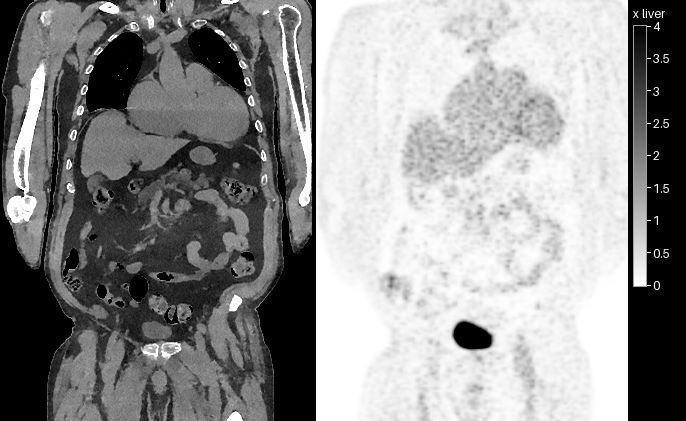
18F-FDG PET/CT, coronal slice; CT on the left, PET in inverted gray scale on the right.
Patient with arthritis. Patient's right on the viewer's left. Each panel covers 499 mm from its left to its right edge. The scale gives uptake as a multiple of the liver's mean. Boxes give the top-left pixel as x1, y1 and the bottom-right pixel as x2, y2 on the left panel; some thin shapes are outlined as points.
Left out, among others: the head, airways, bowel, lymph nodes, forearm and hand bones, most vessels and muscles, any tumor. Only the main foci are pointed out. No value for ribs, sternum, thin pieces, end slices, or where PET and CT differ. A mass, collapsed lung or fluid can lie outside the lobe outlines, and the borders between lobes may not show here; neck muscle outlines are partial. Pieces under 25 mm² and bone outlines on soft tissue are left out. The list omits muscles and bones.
The plane lies in the middle of the trunk.
On this slice:
- Urinary bladder: x1=142 y1=320 x2=171 y2=339; peak over 4 x liver, where the scale ends
- Gallbladder: x1=87 y1=174 x2=103 y2=190; mean uptake 0.4 times the liver's
- Liver: x1=79 y1=109 x2=187 y2=179; here 0.9 times the whole liver's mean
- Right middle lobe: x1=86 y1=79 x2=132 y2=110; mean uptake 0.2 times the liver's
- Left upper lobe: x1=189 y1=26 x2=245 y2=89; mean uptake 0.2 times the liver's
- Right upper lobe: x1=89 y1=31 x2=141 y2=83; mean uptake 0.2 times the liver's
- Pancreas: outline 182,169 190,171 192,180 195,180 201,172 212,179 209,180 207,186 200,186 194,189 186,186 181,179 169,179 169,176 166,175 163,186 159,186 154,190 153,198 147,199 144,204 138,201 138,192 143,187 152,181 160,179 161,176 170,171 179,172; mean uptake 0.3 times the liver's
- Stomach: x1=189 y1=145 x2=215 y2=164; mean uptake 0.4 times the liver's
- Left thyroid lobe: x1=161 y1=14 x2=170 y2=18
- Right thyroid lobe: x1=152 y1=7 x2=162 y2=18
- Myocardium: x1=188 y1=85 x2=248 y2=140; mean uptake 1.0 times the liver's
- Right atrium: x1=127 y1=80 x2=184 y2=131; mean uptake 0.9 times the liver's
- Left ventricle: x1=204 y1=92 x2=243 y2=134; mean uptake 1.1 times the liver's
- Right ventricle: x1=176 y1=107 x2=196 y2=133
- Aorta: x1=159 y1=45 x2=192 y2=104; mean uptake 0.9 times the liver's
- Left external iliac or femoral artery: x1=197 y1=322 x2=205 y2=333
- Right femoral artery: x1=106 y1=332 x2=116 y2=358
- Left external iliac or femoral vein: x1=194 y1=331 x2=204 y2=356; mean uptake 0.5 times the liver's
- Right femoral vein: x1=112 y1=340 x2=123 y2=359; mean uptake 0.4 times the liver's
- Portal and splenic vein: x1=164 y1=181 x2=179 y2=186 and x1=155 y1=187 x2=162 y2=194 and x1=132 y1=157 x2=137 y2=160
- Pulmonary artery: x1=185 y1=62 x2=212 y2=94; mean uptake 1.0 times the liver's
Increased uptake in or close to the urinary bladder lies at x1=136 y1=321 x2=175 y2=349; peak over 4 x liver, where the scale ends. The bladder's area of uptake on PET is larger than its outline on the CT.
There is also increased uptake at x1=74 y1=277 x2=76 y2=280 (peak uptake 2.4 times the liver's mean), outside the named organs.